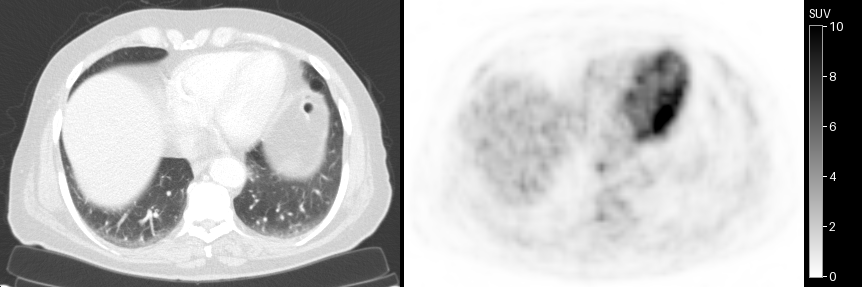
18F-FDG PET/CT, axial view (lung window); left: CT; right: PET, darker meaning more uptake.
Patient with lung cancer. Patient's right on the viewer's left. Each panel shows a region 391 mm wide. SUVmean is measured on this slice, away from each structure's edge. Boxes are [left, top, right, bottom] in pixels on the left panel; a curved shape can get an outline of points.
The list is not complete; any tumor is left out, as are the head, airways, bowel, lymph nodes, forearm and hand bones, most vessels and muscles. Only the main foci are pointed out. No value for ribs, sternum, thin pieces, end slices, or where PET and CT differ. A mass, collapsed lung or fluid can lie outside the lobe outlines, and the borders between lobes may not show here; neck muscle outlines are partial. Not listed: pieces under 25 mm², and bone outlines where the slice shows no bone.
Lower chest and upper abdomen.
Anatomy and uptake:
Liver: [63, 73, 162, 203]; SUVmean 2.3
Left lower lobe: [234, 91, 343, 238]; SUVmean 0.8
Right lower lobe: [60, 137, 193, 247]; SUVmean 0.8
Right middle lobe: outline 127,47 162,48 168,53 157,63 118,66 95,73 69,95 75,81 90,65; SUVmean 0.3
Left upper lobe: [301, 62, 328, 92]
Myocardium: outline 264,51 279,57 285,68 285,86 265,127 251,140 238,143 229,136 242,130 260,112 277,81 277,65 263,60 252,66 223,107 216,123 209,120 207,107 230,74 252,54; SUVmean 6.8
Right atrium: [161, 85, 202, 146]; SUVmean 1.8
Left ventricle: [217, 61, 276, 135]; SUVmean 5.8
Right ventricle: [172, 50, 253, 113]; SUVmean 1.9
Aorta: [210, 157, 245, 187]; SUVmean 1.6
Inferior vena cava: [178, 133, 196, 156]
Left deep back muscles: [214, 238, 256, 258]; SUVmean 0.9
Right deep back muscles: [164, 239, 203, 260]; SUVmean 1.1
Sternum: [177, 40, 197, 48]
Vertebrae (parts of three levels): [189, 184, 228, 220] and [214, 224, 226, 229] and [189, 227, 229, 241] and [192, 227, 202, 229] and [206, 245, 211, 257]
Right ribs: [66, 64, 80, 87] and [53, 111, 62, 143] and outline 60,174 65,177 66,189 80,223 92,238 106,249 93,241 73,218 61,190 and [177, 214, 190, 236]
Left ribs: [311, 56, 328, 78] and [338, 101, 350, 133] and outline 346,164 348,175 345,190 333,217 313,237 302,244 295,244 314,233 331,212 340,190 341,176 and [227, 212, 250, 237]
Focal uptake in the chest, near the midline, next to the right lower lobe, at [192, 162, 199, 173]: peak SUV 4.9 in this picture.